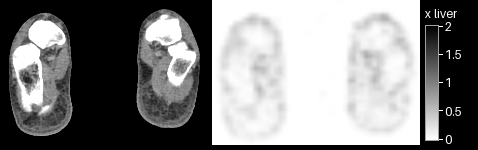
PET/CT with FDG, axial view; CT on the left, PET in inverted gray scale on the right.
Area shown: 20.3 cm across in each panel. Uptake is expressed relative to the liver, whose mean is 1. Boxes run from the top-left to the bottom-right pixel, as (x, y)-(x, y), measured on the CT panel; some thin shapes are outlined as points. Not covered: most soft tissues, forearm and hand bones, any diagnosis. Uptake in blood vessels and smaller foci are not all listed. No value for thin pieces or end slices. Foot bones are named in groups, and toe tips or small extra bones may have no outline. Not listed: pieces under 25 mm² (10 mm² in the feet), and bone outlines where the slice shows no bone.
The slice passes through the ankles or feet.
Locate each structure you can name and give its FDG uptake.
Left tarsal bones (145, 14)-(195, 87): about 0.1 x liver. The right tarsal bones are at (14, 20)-(64, 114), about 0.1 x liver.